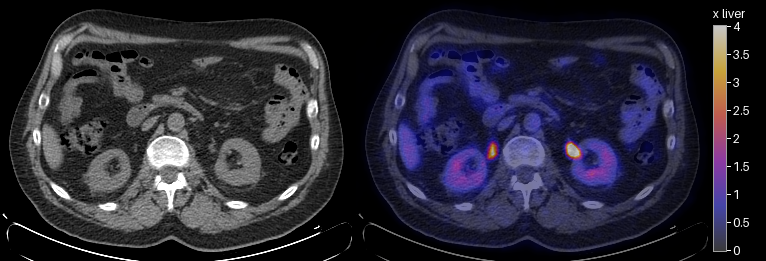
[18F]FDG PET/CT, axial view; CT on the left, PET fused with CT on the right.
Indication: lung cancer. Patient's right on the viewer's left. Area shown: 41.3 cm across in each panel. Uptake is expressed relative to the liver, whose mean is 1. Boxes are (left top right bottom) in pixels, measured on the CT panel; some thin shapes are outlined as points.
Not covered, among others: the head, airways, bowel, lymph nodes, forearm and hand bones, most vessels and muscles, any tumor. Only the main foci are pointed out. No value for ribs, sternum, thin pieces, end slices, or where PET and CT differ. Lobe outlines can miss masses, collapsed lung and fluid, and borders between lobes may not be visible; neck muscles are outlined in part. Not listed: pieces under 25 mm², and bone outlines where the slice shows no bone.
The slice passes through the abdomen.
The left kidney is at (214 139 260 185), mean uptake 1.2 times the liver's. Right kidney (87 149 131 192): mean uptake 1.2 times the liver's. The liver is at (42 123 63 168), mean uptake on this slice 1.0 times the whole liver's mean. Pancreas: (152 95 167 106). The aorta is at (166 113 185 131), mean uptake 0.8 times the liver's. The inferior vena cava is at (142 117 155 130). The left deep back muscles are at (176 187 238 230), mean uptake 0.3 times the liver's. Right deep back muscles (102 192 164 228): mean uptake 0.3 times the liver's. The left psoas is at (191 159 197 170). The right psoas is at (141 162 147 176). Vertebrae (parts of two levels) (147 136 187 166) and (178 174 186 185) and (154 176 159 184) and outline 177,181 182,186 174,190 171,201 172,206 169,209 167,192 164,189 159,189 158,186 160,183 169,185: mean uptake 0.5 times the liver's. Right ribs at (39 94 48 106) and (33 129 39 144) and (51 183 69 198) and (99 203 115 209). The left ribs are at (308 102 317 115) and (312 135 318 149) and (280 186 296 199) and (227 201 247 207).
On PET there is increased uptake at (210 142 224 158), in or next to the left kidney (peak above 4 times the liver's mean, the top of the scale).
There is increased uptake at (132 143 140 158) (peak above 4 times the liver's mean, the top of the scale).